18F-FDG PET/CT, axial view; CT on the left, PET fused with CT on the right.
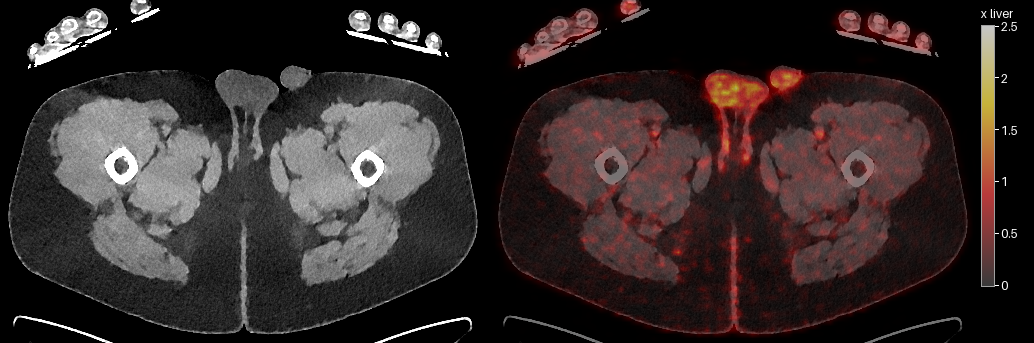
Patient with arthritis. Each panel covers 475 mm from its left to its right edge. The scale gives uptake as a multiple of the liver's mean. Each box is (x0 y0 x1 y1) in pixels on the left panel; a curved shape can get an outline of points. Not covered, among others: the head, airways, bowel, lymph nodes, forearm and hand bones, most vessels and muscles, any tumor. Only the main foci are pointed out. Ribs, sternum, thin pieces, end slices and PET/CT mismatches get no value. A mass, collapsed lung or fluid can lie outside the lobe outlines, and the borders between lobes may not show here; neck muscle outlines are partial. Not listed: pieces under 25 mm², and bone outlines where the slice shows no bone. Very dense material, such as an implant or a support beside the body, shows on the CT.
Upper thighs.
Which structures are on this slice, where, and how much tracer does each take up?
Outlined structures:
- Left gluteus maximus: (308 206 393 280); mean uptake 0.2 times the liver's
- Right gluteus maximus: (97 210 182 277); mean uptake 0.2 times the liver's
- Left femur: (352 149 385 187); mean uptake 0.2 times the liver's
- Right femur: (104 146 137 184); mean uptake 0.1 times the liver's